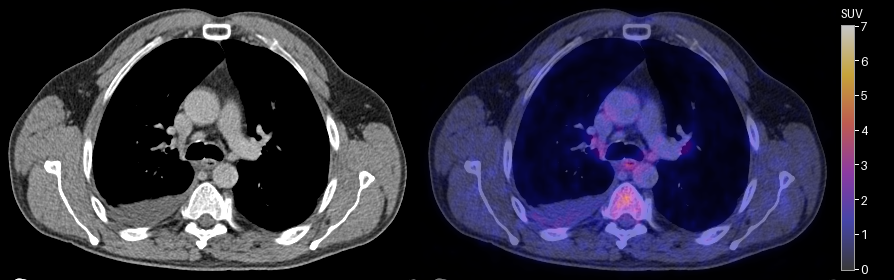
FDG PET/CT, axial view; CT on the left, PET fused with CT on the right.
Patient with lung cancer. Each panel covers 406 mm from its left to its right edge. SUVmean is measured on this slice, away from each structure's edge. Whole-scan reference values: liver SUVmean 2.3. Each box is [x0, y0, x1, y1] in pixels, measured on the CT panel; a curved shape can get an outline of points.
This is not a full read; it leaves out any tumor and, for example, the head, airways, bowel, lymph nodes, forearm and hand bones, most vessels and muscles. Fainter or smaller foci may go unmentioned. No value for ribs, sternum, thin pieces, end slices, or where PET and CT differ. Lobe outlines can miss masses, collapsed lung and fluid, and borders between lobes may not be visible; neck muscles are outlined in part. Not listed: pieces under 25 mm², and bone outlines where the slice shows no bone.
Thoracic level.
Lower lobe of the left lung, [234, 163, 316, 231], mean SUV 0.5, well below the liver. Upper lobe of the left lung [223, 41, 328, 197]: mean SUV 0.4, well below the liver. The upper lobe of the right lung is at [94, 39, 222, 206], mean SUV 0.5, well below the liver. Aorta, [184, 89, 219, 123] and [212, 163, 237, 188], mean SUV 1.5, below the liver. The pulmonary artery is at [220, 103, 253, 157], mean SUV 1.3, below the liver. Left paraspinal muscles, [209, 235, 250, 256], mean SUV 1.0. Right paraspinal muscles [158, 233, 196, 256]: mean SUV 1.0. The left scapula is at outline 363,171 369,173 373,180 361,190 356,205 346,218 314,249 311,249 310,245 340,221 353,206 360,186 359,174. The right scapula is at outline 47,161 60,163 60,184 63,194 76,218 97,239 96,244 91,242 86,230 68,210 60,194 56,175 45,168. Sternum: [203, 24, 229, 40]. Vertebrae (parts of two levels) [187, 183, 225, 219] and [186, 224, 226, 240] and [197, 241, 205, 248]: mean SUV 2.9. The right ribs are at outline 151,43 153,43 151,48 129,66 111,94 104,100 104,95 115,76 138,52 and [84, 141, 91, 179] and [92, 196, 106, 222] and [121, 229, 146, 240]. Left ribs: [271, 41, 307, 80] and [328, 118, 337, 149] and [320, 181, 334, 211] and [275, 227, 308, 243].